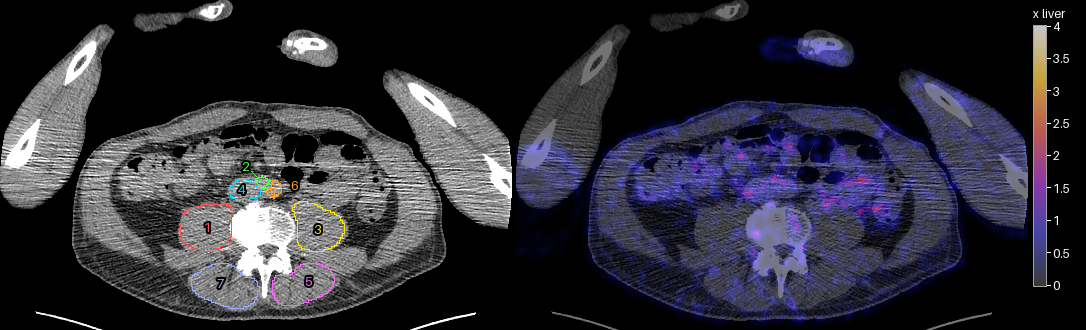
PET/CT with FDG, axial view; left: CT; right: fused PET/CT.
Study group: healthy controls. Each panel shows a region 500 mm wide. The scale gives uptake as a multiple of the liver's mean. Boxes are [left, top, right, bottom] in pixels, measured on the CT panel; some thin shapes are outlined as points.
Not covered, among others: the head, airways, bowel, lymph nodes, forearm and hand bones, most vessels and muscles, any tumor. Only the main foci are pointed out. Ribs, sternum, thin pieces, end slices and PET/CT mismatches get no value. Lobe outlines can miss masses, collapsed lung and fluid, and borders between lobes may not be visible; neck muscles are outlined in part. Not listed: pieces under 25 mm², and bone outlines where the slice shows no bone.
Abdomen.
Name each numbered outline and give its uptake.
1: right psoas, mean uptake 0.2 times the liver's
2: right common iliac artery
3: left psoas, mean uptake 0.2 times the liver's
4: inferior vena cava, mean uptake 0.9 times the liver's
5: left deep back muscles, mean uptake 0.2 times the liver's
6: aorta
7: right deep back muscles, mean uptake 0.3 times the liver's
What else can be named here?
Vertebrae (parts of two levels): [232, 203, 294, 274] and outline 257,255 264,266 274,257 282,264 282,270 274,268 270,272 265,296 261,294 263,283 257,267 252,266 248,274 244,271 248,268 251,258; mean uptake 0.4 times the liver's